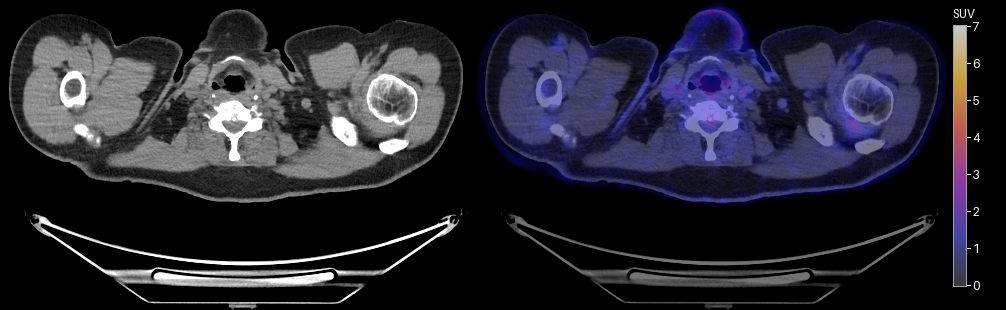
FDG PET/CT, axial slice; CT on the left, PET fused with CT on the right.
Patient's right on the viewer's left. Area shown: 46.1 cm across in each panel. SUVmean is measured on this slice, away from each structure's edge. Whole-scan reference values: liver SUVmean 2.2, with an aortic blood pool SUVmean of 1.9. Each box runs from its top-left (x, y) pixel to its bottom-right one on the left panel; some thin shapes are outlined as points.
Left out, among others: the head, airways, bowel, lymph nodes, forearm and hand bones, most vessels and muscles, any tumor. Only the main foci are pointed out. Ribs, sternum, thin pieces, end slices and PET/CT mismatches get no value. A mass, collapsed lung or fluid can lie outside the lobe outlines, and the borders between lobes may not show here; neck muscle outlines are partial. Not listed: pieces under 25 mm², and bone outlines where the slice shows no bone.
Lower neck.
Anatomy and uptake:
- Left deep back muscles (part): (242, 135) to (273, 162); SUVmean about 0.9
- Right deep back muscles (part): (195, 134) to (223, 158); SUVmean about 0.8
- Left clavicle: (332, 118) to (357, 145); SUVmean about 0.6
- Left humerus: (367, 74) to (417, 124); SUVmean about 0.7
- Right humerus: (60, 71) to (85, 107); SUVmean about 1.1
- Left scapula: (380, 138) to (406, 153); SUVmean about 0.5
- Right scapula: (75, 125) to (88, 136)
- Cervical vertebrae (parts of two levels): outline (233, 101) (246, 109) (254, 106) (260, 114) (257, 116) (251, 110) (249, 119) (221, 120) (223, 127) (232, 134) (247, 124) (260, 126) (246, 130) (237, 139) (237, 159) (229, 157) (232, 147) (229, 137) (223, 131) (211, 128) (205, 116) (214, 118) (216, 107) and (249, 118) to (262, 125); SUVmean about 1.6